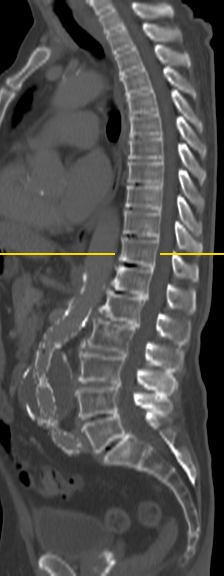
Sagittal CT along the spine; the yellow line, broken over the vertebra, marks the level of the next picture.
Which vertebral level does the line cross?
Level: T11.
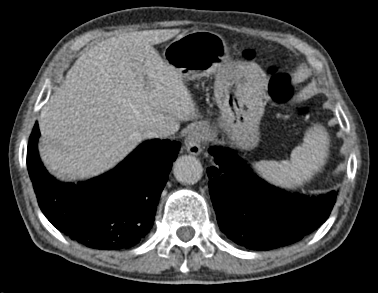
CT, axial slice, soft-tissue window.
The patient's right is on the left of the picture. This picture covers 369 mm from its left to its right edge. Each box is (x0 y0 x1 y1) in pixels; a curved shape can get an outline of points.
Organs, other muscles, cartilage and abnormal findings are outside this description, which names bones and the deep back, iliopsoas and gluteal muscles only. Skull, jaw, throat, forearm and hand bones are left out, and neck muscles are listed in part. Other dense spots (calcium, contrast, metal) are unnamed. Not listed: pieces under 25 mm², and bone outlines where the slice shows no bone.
Part of T10 at (181 260 187 271). The T11 vertebra is at (158 190 214 257). Left 8th rib at (336 107 349 131). Left 9th rib at (347 155 355 180). Left 10th rib at (309 220 332 243). Left 11th rib at outline 211,226 221,240 238,250 252,253 252,257 235,256 219,248 208,237 208,230. The right 8th rib is at (35 86 49 111). Right 9th rib: (19 140 26 166). Right 10th rib: (39 213 67 243). Right 11th rib: (134 225 162 252). Left deep back muscles: (190 252 249 271). Right deep back muscles: (128 250 180 269).